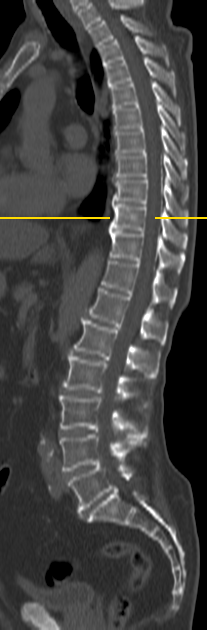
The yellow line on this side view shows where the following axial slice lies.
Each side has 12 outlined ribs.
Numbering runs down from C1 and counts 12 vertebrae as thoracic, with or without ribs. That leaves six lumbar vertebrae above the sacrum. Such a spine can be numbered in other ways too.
The slice is at T10.
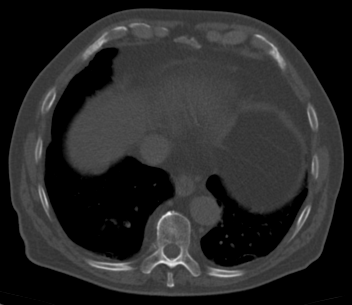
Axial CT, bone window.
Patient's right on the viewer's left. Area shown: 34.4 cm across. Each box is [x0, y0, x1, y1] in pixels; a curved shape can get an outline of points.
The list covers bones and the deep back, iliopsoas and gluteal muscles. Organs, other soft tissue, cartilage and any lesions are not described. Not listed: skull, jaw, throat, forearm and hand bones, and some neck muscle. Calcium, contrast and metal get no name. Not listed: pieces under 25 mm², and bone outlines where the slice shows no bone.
[{"structure": "part of T9", "location": "[166, 271, 173, 287]"}, {"structure": "T10 vertebra", "location": "[142, 211, 199, 276]"}, {"structure": "left 7th rib", "location": "[308, 105, 318, 130]"}, {"structure": "left 8th rib", "location": "[311, 156, 318, 178]"}, {"structure": "left 9th rib", "location": "[288, 206, 310, 241]"}, {"structure": "left 10th rib", "location": "[206, 266, 241, 276]"}, {"structure": "right 7th rib", "location": "[42, 89, 55, 113]"}, {"structure": "right 8th rib", "location": "[36, 137, 41, 162]"}, {"structure": "right 9th rib", "location": "[39, 186, 50, 219]"}, {"structure": "right 10th rib", "location": "[88, 260, 135, 270]"}, {"structure": "left deep back muscles", "location": "[176, 270, 213, 285]"}, {"structure": "right deep back muscles", "location": "[128, 268, 164, 284]"}]